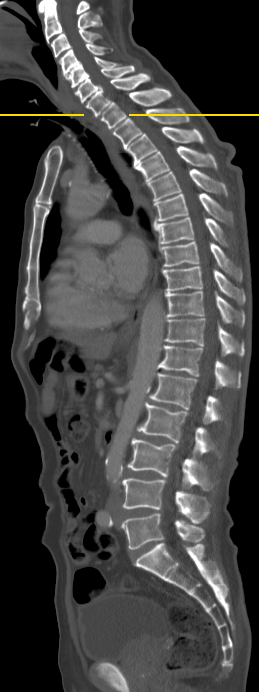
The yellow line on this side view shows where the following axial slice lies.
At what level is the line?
Level: T1.
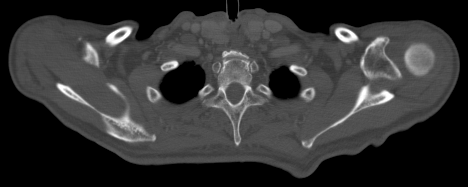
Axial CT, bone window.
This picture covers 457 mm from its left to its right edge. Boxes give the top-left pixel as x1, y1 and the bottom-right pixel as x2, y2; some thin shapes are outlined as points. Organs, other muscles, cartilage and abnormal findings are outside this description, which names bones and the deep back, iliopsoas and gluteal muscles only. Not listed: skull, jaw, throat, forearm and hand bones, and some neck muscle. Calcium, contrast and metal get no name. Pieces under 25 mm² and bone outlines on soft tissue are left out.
The part of C7 is at x1=222 y1=51 x2=248 y2=57. The T1 vertebra is at x1=217 y1=58 x2=251 y2=85. Part of T2 at outline 246,84 254,94 264,97 265,102 245,109 239,121 241,140 237,145 228,115 221,108 205,107 203,101 213,97 219,86 227,86 225,96 236,104 242,99. The left 1st rib is at x1=289 y1=64 x2=307 y2=76 and x1=253 y1=63 x2=258 y2=69. The left 2nd rib is at x1=302 y1=88 x2=315 y2=100 and x1=256 y1=84 x2=271 y2=97. The right 1st rib is at x1=160 y1=60 x2=178 y2=71 and x1=212 y1=65 x2=218 y2=70. Right 2nd rib at x1=146 y1=86 x2=161 y2=102 and x1=198 y1=85 x2=213 y2=99. Left clavicle at x1=335 y1=27 x2=359 y2=44. Right clavicle: x1=102 y1=26 x2=131 y2=48. The left humerus is at x1=402 y1=42 x2=435 y2=77. Left scapula: outline 380,36 388,39 384,52 398,66 401,79 386,79 378,84 394,97 352,115 321,134 311,146 304,146 303,140 344,115 358,88 368,84 369,79 360,66 362,56 367,45. Right scapula at outline 55,82 69,86 97,109 119,116 125,113 122,101 110,88 116,87 131,101 132,116 145,124 154,134 154,139 126,141 108,133 92,110 61,93 54,87 and x1=67 y1=41 x2=100 y2=66. Left deep back muscles at x1=243 y1=108 x2=270 y2=136. The right deep back muscles are at x1=197 y1=109 x2=230 y2=137.